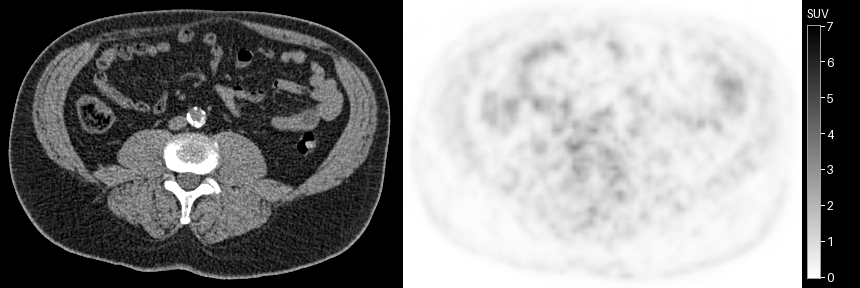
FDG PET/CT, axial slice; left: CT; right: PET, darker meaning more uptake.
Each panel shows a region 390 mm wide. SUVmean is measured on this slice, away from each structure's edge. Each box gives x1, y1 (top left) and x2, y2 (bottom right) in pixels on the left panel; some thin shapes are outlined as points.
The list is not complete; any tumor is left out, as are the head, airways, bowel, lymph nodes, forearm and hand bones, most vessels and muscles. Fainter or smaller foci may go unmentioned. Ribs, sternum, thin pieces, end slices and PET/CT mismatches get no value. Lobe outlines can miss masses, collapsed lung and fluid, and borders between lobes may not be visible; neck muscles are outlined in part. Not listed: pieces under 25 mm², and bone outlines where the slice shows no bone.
Abdomen.
[{"structure": "aorta", "location": "x1=189 y1=111 x2=204 y2=123"}, {"structure": "IVC", "location": "x1=169 y1=117 x2=185 y2=130"}, {"structure": "left paraspinal muscles", "location": "x1=195 y1=189 x2=264 y2=239", "uptake": "mean SUV 0.8"}, {"structure": "right paraspinal muscles", "location": "x1=112 y1=184 x2=177 y2=234", "uptake": "mean SUV 0.8"}, {"structure": "left psoas muscle", "location": "x1=218 y1=132 x2=264 y2=179", "uptake": "mean SUV 0.7"}, {"structure": "right psoas muscle", "location": "x1=120 y1=131 x2=165 y2=171", "uptake": "mean SUV 1.0"}, {"structure": "vertebrae (parts of two levels)", "location": "x1=167 y1=146 x2=214 y2=173 and x1=208 y1=178 x2=220 y2=193 and outline 165,181 173,181 185,192 194,191 201,184 208,184 213,191 195,197 188,212 188,222 181,222 181,201 165,187", "uptake": "mean SUV 1.2"}]